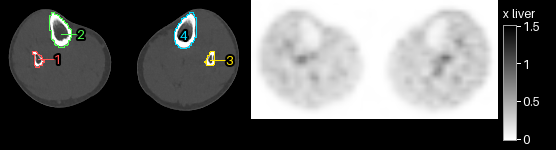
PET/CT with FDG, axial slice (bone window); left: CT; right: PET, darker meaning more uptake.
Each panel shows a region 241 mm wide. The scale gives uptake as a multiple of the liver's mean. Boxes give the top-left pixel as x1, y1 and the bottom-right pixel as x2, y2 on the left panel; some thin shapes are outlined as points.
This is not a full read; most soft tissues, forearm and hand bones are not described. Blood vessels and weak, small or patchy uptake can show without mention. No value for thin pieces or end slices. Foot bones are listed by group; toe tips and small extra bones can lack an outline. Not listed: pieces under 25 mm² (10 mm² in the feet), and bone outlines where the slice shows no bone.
Lower legs.
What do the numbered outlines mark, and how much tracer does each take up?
1: right fibula
2: right tibia, mean uptake 0.1 times the liver's
3: left fibula
4: left tibia, mean uptake 0.1 times the liver's